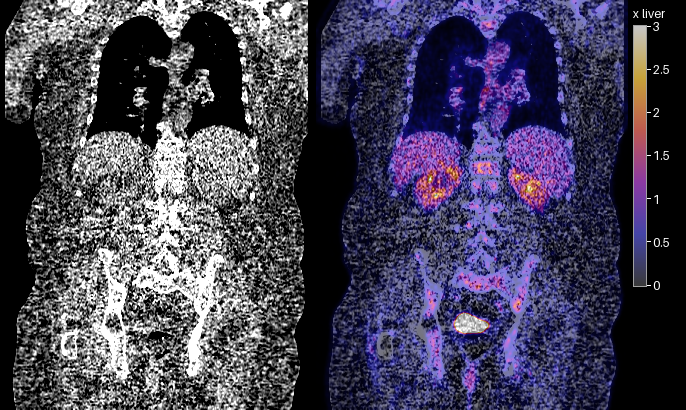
PET/CT with FDG, coronal view; CT on the left, PET fused with CT on the right.
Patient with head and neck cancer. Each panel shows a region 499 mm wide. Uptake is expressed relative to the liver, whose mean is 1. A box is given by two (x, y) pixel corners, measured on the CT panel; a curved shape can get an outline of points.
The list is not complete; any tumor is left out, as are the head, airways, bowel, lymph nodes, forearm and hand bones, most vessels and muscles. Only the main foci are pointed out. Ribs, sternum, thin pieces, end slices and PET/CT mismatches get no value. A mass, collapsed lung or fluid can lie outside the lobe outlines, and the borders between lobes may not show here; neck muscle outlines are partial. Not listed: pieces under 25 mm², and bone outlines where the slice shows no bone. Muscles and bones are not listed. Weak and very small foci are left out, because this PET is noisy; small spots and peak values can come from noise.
The plane lies in the back part of the trunk.
The left kidney is at (192, 170)-(225, 205), about 1.7 x liver. The right kidney is at (99, 168)-(145, 207), about 1.6 x liver. Liver (77, 133)-(141, 189): here 1.1 times the whole liver's mean. Lower lobe of the left lung (187, 73)-(247, 140) and outline (192, 60) (201, 64) (205, 69) (194, 69) (190, 76) (192, 80) (190, 78) (187, 84) (183, 84) (182, 75) (188, 71): about 0.2 x liver. The lower lobe of the right lung is at (86, 70)-(167, 150), about 0.3 x liver. Upper lobe of the left lung (182, 13)-(239, 93): about 0.3 x liver. Upper lobe of the right lung (96, 18)-(169, 104): about 0.2 x liver. Spleen (189, 127)-(249, 200): about 1.0 x liver. Aorta, (174, 101)-(191, 132) and (177, 44)-(193, 69), about 0.9 x liver. The pulmonary artery is at (199, 72)-(207, 84).
Increased uptake in or close to the left kidney lies at (199, 174)-(203, 179) and (208, 184)-(218, 192); highest among them: peak above the display maximum of 3 x liver. On PET there is increased uptake at (112, 174)-(115, 182), (116, 189)-(126, 197) and (131, 168)-(140, 179), in or next to the right kidney (brightest of these: peak above the display maximum of 3 x liver).
There is also increased uptake at (138, 313)-(171, 333) (peak above the display maximum of 3 x liver).